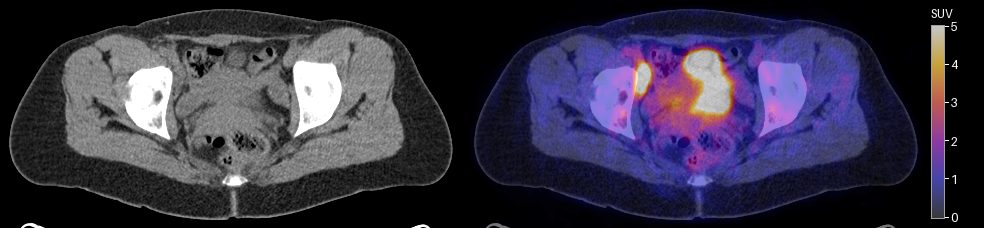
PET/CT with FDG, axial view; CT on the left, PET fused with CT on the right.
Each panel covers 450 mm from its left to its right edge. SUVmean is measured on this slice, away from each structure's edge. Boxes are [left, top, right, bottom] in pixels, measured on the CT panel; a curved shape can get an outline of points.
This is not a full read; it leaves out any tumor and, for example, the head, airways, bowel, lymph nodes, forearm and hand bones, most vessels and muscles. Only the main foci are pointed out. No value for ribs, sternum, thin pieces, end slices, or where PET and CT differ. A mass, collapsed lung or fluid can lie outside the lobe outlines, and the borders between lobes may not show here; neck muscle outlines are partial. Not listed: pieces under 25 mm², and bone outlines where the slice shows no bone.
Pelvis.
On this slice:
- Urinary bladder: [230, 52, 244, 63]
- Left external iliac or femoral artery: [294, 44, 303, 52]
- Right external iliac or femoral artery: [159, 47, 169, 55]
- Left external iliac or femoral vein: [284, 49, 295, 66]
- Right external iliac or femoral vein: [167, 52, 178, 65]
- Left gluteus maximus: outline 391,112 400,126 400,140 392,151 314,169 284,182 262,182 264,170 286,160 307,144 353,127 375,123; SUVmean 0.7
- Right gluteus maximus: outline 74,118 99,129 143,138 177,160 207,170 212,179 206,185 185,182 135,163 79,151 70,139; SUVmean 0.7
- Left gluteus medius: [350, 56, 390, 126]; SUVmean 1.1
- Right gluteus medius: [64, 67, 101, 125]; SUVmean 0.8
- Left gluteus minimus: [338, 58, 361, 119]; SUVmean 1.0
- Right gluteus minimus: [97, 84, 127, 120]; SUVmean 0.9
- Left iliopsoas: [301, 33, 348, 60]; SUVmean 0.9
- Right iliopsoas: [113, 38, 161, 66]; SUVmean 0.9
- Left ilium and acetabulum: [293, 61, 340, 135]; SUVmean 1.5
- Right ilium and acetabulum: [127, 66, 172, 139]; SUVmean 1.4
- Coccyx or lowest sacrum: [227, 175, 243, 185]
- Right femur: [133, 86, 149, 104]
Increased uptake in or close to the urinary bladder lies at [219, 50, 265, 114]; peak above SUV 5, the top of the scale.
There is also increased uptake at [171, 63, 185, 93] (peak above SUV 5, the top of the scale).